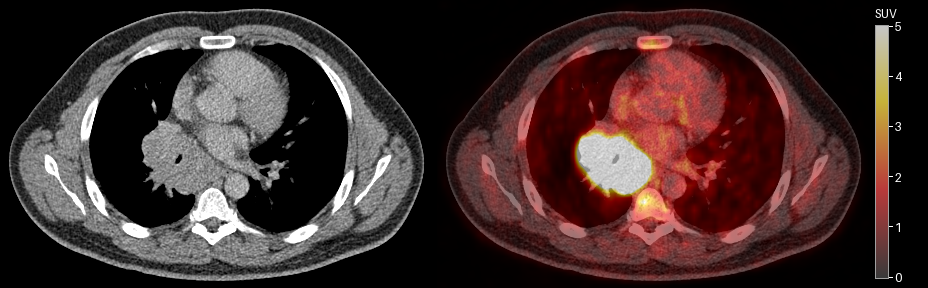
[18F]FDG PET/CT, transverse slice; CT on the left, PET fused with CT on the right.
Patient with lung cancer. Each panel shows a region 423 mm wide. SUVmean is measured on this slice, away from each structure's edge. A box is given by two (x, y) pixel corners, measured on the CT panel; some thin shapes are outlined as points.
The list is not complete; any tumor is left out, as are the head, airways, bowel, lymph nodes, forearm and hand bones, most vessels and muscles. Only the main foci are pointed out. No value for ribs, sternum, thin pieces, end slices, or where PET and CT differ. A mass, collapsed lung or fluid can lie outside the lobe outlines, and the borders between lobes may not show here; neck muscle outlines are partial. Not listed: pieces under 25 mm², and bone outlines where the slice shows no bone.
The slice passes through the chest.
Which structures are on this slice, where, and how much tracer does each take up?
The left lower lobe is at (237, 153)-(344, 230), SUVmean 0.9. The right lower lobe is at (95, 162)-(193, 226), SUVmean 0.6. Right middle lobe at outline (191, 61) (193, 61) (173, 85) (170, 105) (165, 117) (163, 103) (165, 101) (160, 88) (169, 73). Left upper lobe (251, 44)-(347, 161): SUVmean 0.8. Right upper lobe (89, 50)-(199, 174): SUVmean 0.9. Myocardium (239, 79)-(288, 134): SUVmean 1.4. Left atrium (200, 124)-(245, 157): SUVmean 2.0. Right atrium (171, 76)-(193, 111): SUVmean 1.6. Right ventricle, (202, 52)-(273, 95), SUVmean 1.4. Aorta (196, 87)-(235, 120) and (225, 173)-(248, 198): SUVmean 1.4. Left deep back muscles, (216, 236)-(264, 260), SUVmean 1.0. The right deep back muscles are at (163, 236)-(205, 258), SUVmean 0.9. Left scapula: (356, 156)-(389, 202). Right scapula at outline (46, 156) (54, 160) (61, 182) (78, 198) (83, 206) (83, 212) (59, 180) (46, 170). Sternum at (200, 35)-(234, 48). Vertebra (196, 188)-(230, 220) and (192, 224)-(235, 243): SUVmean 2.8. Right ribs at (82, 99)-(96, 140) and (86, 179)-(107, 215) and (186, 212)-(195, 228) and (123, 224)-(148, 237). The left ribs are at outline (319, 61) (335, 73) (344, 87) (350, 105) (350, 118) (346, 114) (339, 93) and (333, 172)-(352, 212) and (231, 213)-(259, 233) and (285, 225)-(315, 241).
An area of increased uptake lies in the chest, right of the midline, covering (138, 130)-(217, 196); peak above SUV 5, the top of the scale.